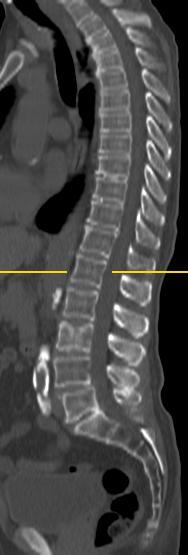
The yellow line on this side view shows where the following axial slice lies.
The slice is at L1.
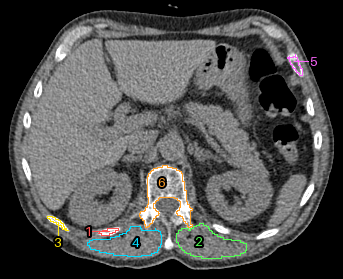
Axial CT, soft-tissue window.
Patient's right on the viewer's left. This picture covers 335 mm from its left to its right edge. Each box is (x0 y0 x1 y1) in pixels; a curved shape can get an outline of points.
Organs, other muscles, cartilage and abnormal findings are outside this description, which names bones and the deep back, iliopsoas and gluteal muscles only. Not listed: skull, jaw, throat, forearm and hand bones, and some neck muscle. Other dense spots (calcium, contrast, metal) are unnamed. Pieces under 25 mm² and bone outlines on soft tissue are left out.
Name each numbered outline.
1: right rib 12
2: left paraspinal muscles
3: right rib 11
4: right paraspinal muscles
5: left rib 7
6: L1
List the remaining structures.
Part of T12: (165 239 170 247) and (174 219 181 224)
Left rib 8: (307 99 312 113)
Left rib 9: (315 131 320 147)
Left rib 10: (301 183 312 204)
Left rib 11: (258 228 277 238)
Left rib 12: (213 225 229 233)
Right rib 7: (56 46 64 59)
Right rib 8: (35 82 41 96)
Right rib 9: (24 113 29 127)
Right rib 10: (22 159 29 178)